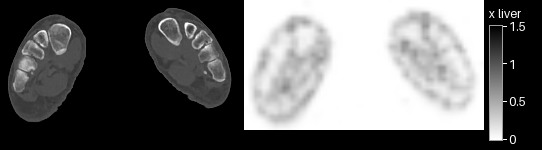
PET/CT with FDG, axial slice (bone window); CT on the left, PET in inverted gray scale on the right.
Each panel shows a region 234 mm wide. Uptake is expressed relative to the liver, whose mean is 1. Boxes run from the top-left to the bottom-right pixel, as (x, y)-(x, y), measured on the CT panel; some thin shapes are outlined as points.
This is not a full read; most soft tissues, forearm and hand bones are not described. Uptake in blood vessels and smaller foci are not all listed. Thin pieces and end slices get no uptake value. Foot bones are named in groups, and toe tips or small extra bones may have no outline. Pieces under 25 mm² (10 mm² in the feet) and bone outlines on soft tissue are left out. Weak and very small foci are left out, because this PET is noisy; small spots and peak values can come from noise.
The slice passes through the ankles or feet.
[{"structure": "left metatarsal bones", "location": "outline (164, 17) (194, 23) (211, 37) (225, 70) (223, 81) (214, 78) (187, 36) (182, 37) (179, 45) (174, 45) (160, 32) (158, 22)", "uptake": "mean uptake 0.2 times the liver's"}, {"structure": "right metatarsal bones", "location": "(12, 23)-(71, 92)", "uptake": "mean uptake 0.1 times the liver's"}]